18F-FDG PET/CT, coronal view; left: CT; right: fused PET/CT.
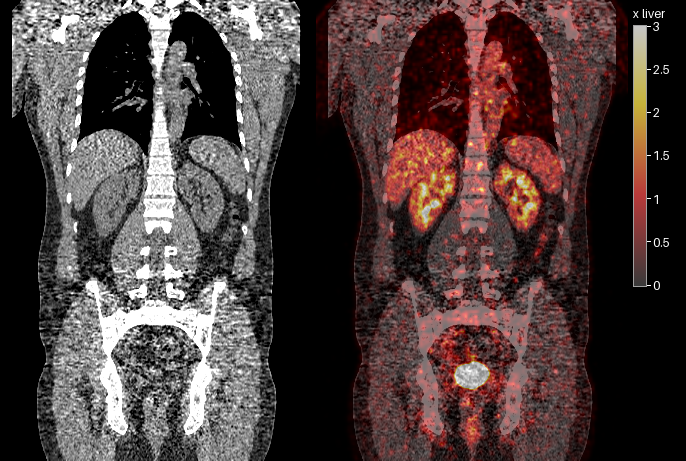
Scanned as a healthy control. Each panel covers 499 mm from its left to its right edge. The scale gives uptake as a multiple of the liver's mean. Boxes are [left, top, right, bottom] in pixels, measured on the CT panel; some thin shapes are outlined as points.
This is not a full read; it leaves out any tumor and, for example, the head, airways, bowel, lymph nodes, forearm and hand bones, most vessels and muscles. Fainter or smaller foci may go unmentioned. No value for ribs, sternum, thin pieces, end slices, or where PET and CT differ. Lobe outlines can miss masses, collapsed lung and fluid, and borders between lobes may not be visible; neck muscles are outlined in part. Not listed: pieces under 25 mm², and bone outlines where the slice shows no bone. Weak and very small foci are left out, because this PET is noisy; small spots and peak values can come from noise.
The plane lies in the back part of the trunk.
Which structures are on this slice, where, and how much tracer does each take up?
| Structure | Location | Uptake |
|---|---|---|
| right adrenal | [133, 160, 139, 164] | - |
| left kidney | [178, 165, 223, 233] | about 1.6 x liver |
| right kidney | [93, 170, 139, 238] | about 1.5 x liver |
| liver | [70, 132, 137, 211] | mean uptake on this slice 1.1 times the whole liver's mean |
| lower lobe of the left lung | [182, 86, 239, 148] | about 0.4 x liver |
| lower lobe of the right lung | [77, 67, 153, 154] | about 0.4 x liver |
| upper lobe of the left lung | [168, 15, 235, 104] | about 0.3 x liver |
| upper lobe of the right lung | [84, 15, 148, 93] | about 0.3 x liver |
| spleen | [188, 138, 245, 195] | about 0.8 x liver |
| aorta | [169, 44, 186, 94] and [168, 100, 184, 144] | about 0.9 x liver |
| pulmonary artery | [182, 63, 195, 77] | about 1.2 x liver |
| left gluteus maximus | [218, 361, 258, 460] | about 0.2 x liver |
| right gluteus maximus | [53, 351, 90, 460] | about 0.2 x liver |
| left gluteus medius | [216, 291, 256, 378] | about 0.2 x liver |
| right gluteus medius | [59, 291, 95, 377] | about 0.2 x liver |
| left psoas muscle | [172, 202, 199, 273] | about 0.1 x liver |
| left iliopsoas muscle | [197, 294, 206, 306] | - |
| right psoas muscle | [112, 202, 142, 289] | about 0.1 x liver |
| right iliopsoas muscle | [99, 285, 115, 309] | - |
| left iliac bone and ischium | outline 216,281 224,282 225,286 215,310 209,350 205,357 205,363 212,377 204,392 205,399 201,425 195,431 186,435 183,431 183,424 190,415 190,385 197,369 197,364 202,359 200,348 193,340 197,327 197,315 199,313 200,315 208,314 211,308 214,282 | about 0.4 x liver |
| right iliac bone and ischium | outline 88,281 95,281 103,314 107,318 110,315 114,315 114,328 118,339 114,347 111,348 109,358 114,364 121,385 121,415 126,423 126,431 123,434 115,431 108,423 106,392 99,380 106,356 102,346 102,329 98,320 96,301 84,286 | about 0.4 x liver |
| sacrum | [115, 306, 196, 337] | about 0.6 x liver |
| left scapula | [231, 4, 261, 40] | about 0.4 x liver |
| right scapula | [52, 13, 78, 43] | about 0.4 x liver |
| vertebrae (parts of 15 levels) | [136, 0, 154, 6] and [166, 0, 182, 6] and [149, 13, 170, 28] and [151, 31, 168, 46] and [153, 47, 165, 60] and [154, 61, 160, 66] and [155, 108, 163, 119] and [153, 123, 166, 137] and [150, 139, 168, 154] and [147, 157, 172, 173] and [145, 177, 174, 194] and [143, 199, 174, 217] and [144, 221, 170, 233] and [165, 246, 175, 255] and [141, 247, 148, 254] and [136, 265, 148, 277] and [164, 265, 180, 277] and [166, 284, 182, 299] and [129, 285, 145, 299] and [145, 299, 162, 303] | about 0.7 x liver |
| right ribs | [122, 0, 131, 8] and [139, 10, 147, 18] and [92, 32, 98, 40] and [82, 53, 87, 60] and [79, 67, 83, 75] and [77, 80, 81, 88] and [76, 97, 81, 104] and [75, 114, 79, 126] and [71, 139, 75, 151] and [66, 164, 69, 176] and [66, 193, 69, 202] and [73, 222, 76, 232] | - |
| left ribs | [190, 0, 203, 11] and [171, 10, 178, 18] and [220, 34, 226, 41] and [232, 53, 236, 60] and [235, 64, 240, 72] and [235, 78, 240, 85] and [236, 92, 241, 101] and [236, 110, 242, 122] and [240, 133, 243, 144] and [244, 158, 248, 170] and [247, 190, 250, 201] and [242, 227, 246, 233] | - |
Increased uptake in or close to the left kidney lies at [188, 170, 195, 182], [200, 176, 211, 188] and [205, 202, 219, 219]; brightest of these: peak above the display maximum of 3 x liver. On PET there is increased uptake at [102, 183, 111, 207], [102, 199, 124, 223] and [128, 183, 135, 191], in or next to the right kidney (brightest of these: peak above the display maximum of 3 x liver).
There is increased uptake at [138, 361, 173, 388] (peak above the display maximum of 3 x liver).